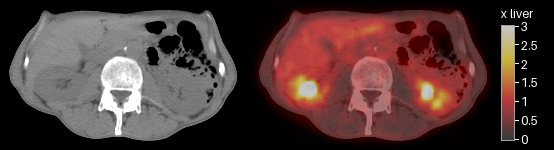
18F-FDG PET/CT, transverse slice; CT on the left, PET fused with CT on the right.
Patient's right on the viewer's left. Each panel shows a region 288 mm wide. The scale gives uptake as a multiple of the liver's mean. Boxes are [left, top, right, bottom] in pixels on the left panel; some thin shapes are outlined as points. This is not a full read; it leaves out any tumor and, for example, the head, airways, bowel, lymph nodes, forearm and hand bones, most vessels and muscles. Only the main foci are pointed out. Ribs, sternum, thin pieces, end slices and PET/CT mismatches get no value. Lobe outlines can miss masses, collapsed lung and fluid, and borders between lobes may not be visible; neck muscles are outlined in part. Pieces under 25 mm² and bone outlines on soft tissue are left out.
Abdominal level.
| Structure | Location | Uptake |
|---|---|---|
| gallbladder | [79, 43, 85, 51] | - |
| left kidney | [163, 73, 199, 111] | mean uptake 1.6 times the liver's |
| right kidney | [40, 66, 67, 91] | mean uptake 1.7 times the liver's |
| liver | [28, 16, 121, 88] | here 1.0 times the whole liver's mean |
| stomach | [144, 20, 170, 38] | mean uptake 0.6 times the liver's |
| aorta | [125, 42, 142, 58] | mean uptake 0.8 times the liver's |
| inferior vena cava | [99, 52, 108, 59] | - |
| left deep back muscles | [125, 107, 174, 138] | mean uptake 0.3 times the liver's |
| right deep back muscles | [64, 106, 113, 136] | mean uptake 0.4 times the liver's |
| left psoas | [144, 73, 159, 98] | - |
| right psoas | [81, 71, 97, 97] | - |
| vertebrae (parts of two levels) | [98, 58, 141, 110] and [105, 104, 128, 134] | - |
On PET there is increased uptake at [171, 83, 183, 99] and [183, 100, 190, 106], in or next to the left kidney (highest among them: peak above 3 times the liver's mean, the top of the scale). Increased uptake in or close to the right kidney lies at [47, 78, 66, 98]; peak above 3 times the liver's mean, the top of the scale.